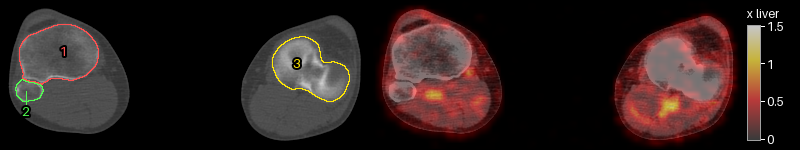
PET/CT with FDG, axial view (bone window); CT on the left, PET fused with CT on the right.
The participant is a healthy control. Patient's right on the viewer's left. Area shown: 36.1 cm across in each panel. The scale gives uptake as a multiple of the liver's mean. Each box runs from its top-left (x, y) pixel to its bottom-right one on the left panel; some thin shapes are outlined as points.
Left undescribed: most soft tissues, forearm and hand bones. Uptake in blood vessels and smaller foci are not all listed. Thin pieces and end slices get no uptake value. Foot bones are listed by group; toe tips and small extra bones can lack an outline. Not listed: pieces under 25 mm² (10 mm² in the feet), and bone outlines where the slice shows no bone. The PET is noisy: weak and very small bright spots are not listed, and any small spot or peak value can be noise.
Level of the knees.
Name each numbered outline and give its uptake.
1: right tibia, about 0.1 x liver
2: right fibula, about 0.2 x liver
3: left tibia, about 0.1 x liver